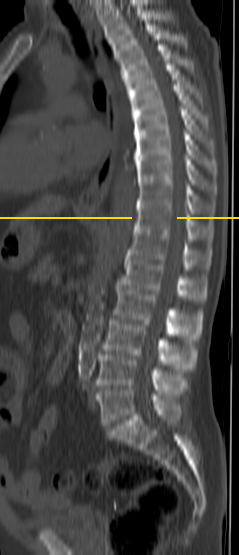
The yellow line on this side view shows where the following axial slice lies.
The line runs through the body of T11.
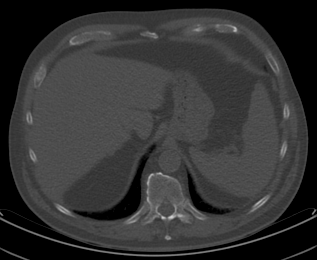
CT, axial slice, bone window.
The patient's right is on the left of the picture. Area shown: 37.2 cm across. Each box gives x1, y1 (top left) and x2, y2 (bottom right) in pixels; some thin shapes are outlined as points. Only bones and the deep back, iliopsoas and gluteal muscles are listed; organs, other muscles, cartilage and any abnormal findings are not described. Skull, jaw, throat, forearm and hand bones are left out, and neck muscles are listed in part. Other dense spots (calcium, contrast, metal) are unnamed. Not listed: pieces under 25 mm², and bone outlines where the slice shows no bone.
T11 vertebra: x1=141 y1=173 x2=192 y2=224. Left 7th rib: x1=266 y1=54 x2=279 y2=74. Left 8th rib: x1=284 y1=105 x2=288 y2=119. Left 9th rib: x1=280 y1=142 x2=286 y2=158. The left 10th rib is at x1=249 y1=195 x2=269 y2=213. The left 11th rib is at x1=184 y1=200 x2=205 y2=219. The right 7th rib is at x1=34 y1=69 x2=44 y2=87. The right 8th rib is at x1=27 y1=112 x2=31 y2=124. Right 9th rib: x1=29 y1=149 x2=36 y2=162. Right 10th rib at x1=55 y1=204 x2=73 y2=217. Right 11th rib at x1=125 y1=203 x2=147 y2=223. Left deep back muscles at x1=172 y1=221 x2=219 y2=238. Right deep back muscles: x1=117 y1=223 x2=162 y2=238.